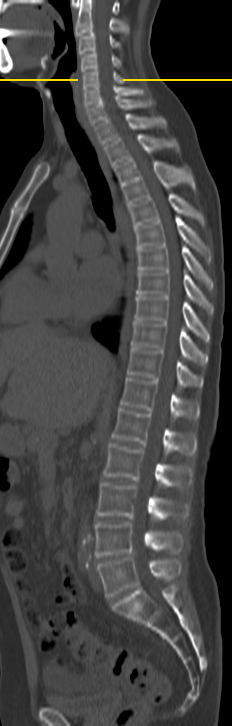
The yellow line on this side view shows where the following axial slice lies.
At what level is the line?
Level: C5.
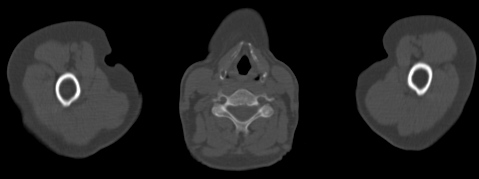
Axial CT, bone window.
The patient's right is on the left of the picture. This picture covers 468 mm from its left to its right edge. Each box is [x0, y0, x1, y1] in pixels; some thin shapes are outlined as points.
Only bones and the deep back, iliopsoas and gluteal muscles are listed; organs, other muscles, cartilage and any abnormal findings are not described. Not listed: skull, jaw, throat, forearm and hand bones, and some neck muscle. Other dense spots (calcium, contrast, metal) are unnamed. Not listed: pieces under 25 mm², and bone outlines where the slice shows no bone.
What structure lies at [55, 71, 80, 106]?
Right humerus.
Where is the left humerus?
At [407, 61, 432, 95].
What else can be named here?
C5: outline 238,89 274,98 267,100 259,96 258,105 242,103 226,107 239,121 252,117 265,104 272,109 270,116 251,120 246,134 236,129 229,117 216,116 211,111 213,106 227,100 221,96 215,102 213,98 218,97 218,92 230,95